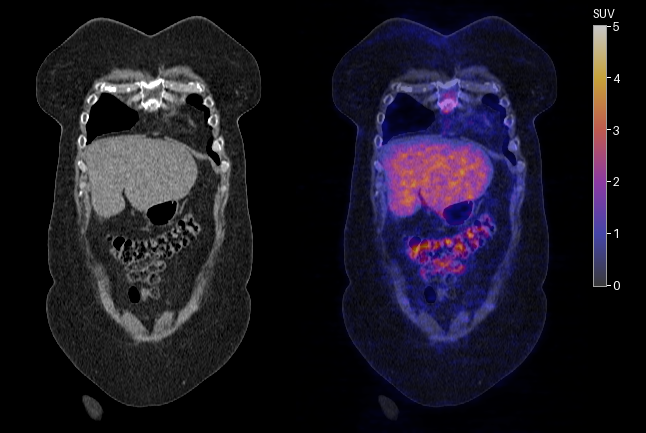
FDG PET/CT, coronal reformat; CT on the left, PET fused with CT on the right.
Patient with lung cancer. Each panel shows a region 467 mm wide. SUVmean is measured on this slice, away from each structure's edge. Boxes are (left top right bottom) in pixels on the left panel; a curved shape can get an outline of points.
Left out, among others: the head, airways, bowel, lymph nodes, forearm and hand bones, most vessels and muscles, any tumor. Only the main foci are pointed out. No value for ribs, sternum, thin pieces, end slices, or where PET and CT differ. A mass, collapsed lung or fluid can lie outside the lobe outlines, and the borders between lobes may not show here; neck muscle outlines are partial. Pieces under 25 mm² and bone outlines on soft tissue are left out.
The plane lies in the front part of the trunk.
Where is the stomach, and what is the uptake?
At (143 199 178 224); SUVmean 1.0.
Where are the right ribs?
At (94 82 104 91) and (87 94 95 102) and (80 112 87 123) and (78 135 84 145).
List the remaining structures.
Sternum: (140 79 164 108)
Left ribs: (205 97 213 106) and (208 114 217 125) and (218 139 222 149) and (223 161 228 164)
Liver: (84 135 197 216); SUVmean 2.3
Right middle lobe: (87 94 136 141); SUVmean 0.3
Gallbladder: (99 216 102 220)
Left upper lobe: outline 192,94 201,97 201,104 208,109 206,121 205,111 187,102 187,97 and (207 139 218 160)